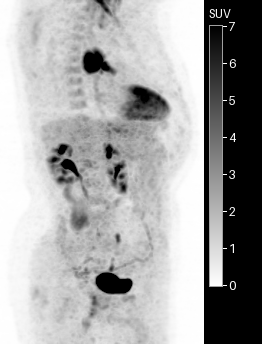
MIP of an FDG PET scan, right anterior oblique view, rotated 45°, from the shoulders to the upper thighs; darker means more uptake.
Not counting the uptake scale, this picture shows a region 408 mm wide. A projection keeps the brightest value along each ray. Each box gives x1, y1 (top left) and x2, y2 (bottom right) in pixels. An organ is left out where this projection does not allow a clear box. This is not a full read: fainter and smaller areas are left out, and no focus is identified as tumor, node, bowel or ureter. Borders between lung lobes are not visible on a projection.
Visible uptake, head to foot:
- Heart: x1=94 y1=76 x2=174 y2=123; peak above SUV 7, the top of the scale
- Left kidney: x1=92 y1=134 x2=131 y2=198; peak above SUV 7, the top of the scale
- Right kidney: x1=43 y1=136 x2=83 y2=191; peak above SUV 7, the top of the scale
- Urinary bladder: x1=90 y1=269 x2=136 y2=300; peak above SUV 7, the top of the scale
An area of increased uptake lies in the chest, left of the midline, covering x1=80 y1=46 x2=115 y2=75; peak above SUV 7, the top of the scale. Increased uptake in the lower neck covers x1=83 y1=0 x2=118 y2=29 (peak above SUV 7, the top of the scale). There is a focus of increased uptake in the lower neck, left of the midline (peak SUV 3.6 in this picture), at x1=116 y1=0 x2=122 y2=6. Focal uptake in the chest, left of the midline, at x1=92 y1=74 x2=100 y2=81: peak SUV 2.8 in this picture.
Further increased uptake at x1=72 y1=212 x2=88 y2=228, x1=91 y1=295 x2=97 y2=305, x1=114 y1=233 x2=120 y2=242 and x1=108 y1=265 x2=114 y2=271 (highest among them: peak SUV 5.8 in this picture) lies outside the named organs, though on this projection it may overlap them.